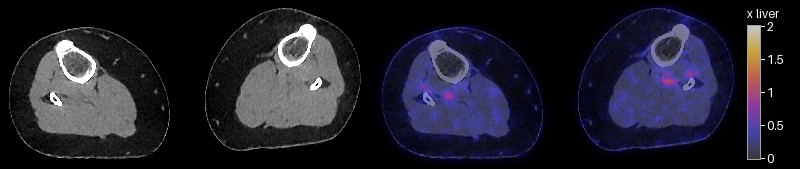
FDG PET/CT, transverse slice; CT on the left, PET fused with CT on the right.
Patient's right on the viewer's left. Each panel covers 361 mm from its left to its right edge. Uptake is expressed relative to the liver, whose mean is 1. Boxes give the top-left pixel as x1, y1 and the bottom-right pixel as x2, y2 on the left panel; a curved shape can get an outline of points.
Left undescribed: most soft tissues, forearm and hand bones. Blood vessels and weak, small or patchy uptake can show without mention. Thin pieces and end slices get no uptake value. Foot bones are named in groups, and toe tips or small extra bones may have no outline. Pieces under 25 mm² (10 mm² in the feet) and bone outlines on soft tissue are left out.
Lower legs.
Structures:
Left fibula: x1=310 y1=78 x2=322 y2=89
Right fibula: x1=49 y1=92 x2=60 y2=106
Left tibia: x1=278 y1=24 x2=315 y2=66; mean uptake 0.1 times the liver's
Right tibia: x1=55 y1=40 x2=96 y2=83; mean uptake 0.1 times the liver's